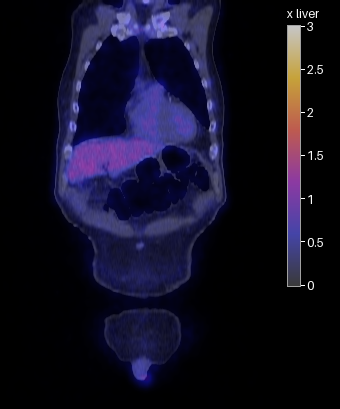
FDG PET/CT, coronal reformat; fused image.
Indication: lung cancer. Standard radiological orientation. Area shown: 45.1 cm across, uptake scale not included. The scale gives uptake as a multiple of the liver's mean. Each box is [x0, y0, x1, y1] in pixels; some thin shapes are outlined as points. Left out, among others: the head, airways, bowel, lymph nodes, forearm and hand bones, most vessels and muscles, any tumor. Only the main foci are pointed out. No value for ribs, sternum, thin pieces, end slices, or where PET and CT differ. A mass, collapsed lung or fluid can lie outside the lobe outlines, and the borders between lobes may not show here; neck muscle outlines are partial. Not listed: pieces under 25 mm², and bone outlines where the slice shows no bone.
The plane lies in the front part of the trunk.
| Structure | Location | Uptake |
|---|---|---|
| liver | [69, 140, 164, 180] | here 0.9 times the whole liver's mean |
| right middle lobe | [74, 91, 128, 143] | mean uptake 0.2 times the liver's |
| left upper lobe | [146, 37, 208, 127] | mean uptake 0.2 times the liver's |
| right upper lobe | [81, 37, 138, 96] | mean uptake 0.2 times the liver's |
| stomach | [134, 147, 192, 180] | mean uptake 0.2 times the liver's |
| myocardium | [160, 103, 196, 139] | - |
| left ventricle | [169, 109, 192, 136] | mean uptake 0.7 times the liver's |
| right ventricle | [130, 87, 175, 143] | mean uptake 0.6 times the liver's |
| pulmonary artery | [154, 84, 157, 86] | - |
| left clavicle | [152, 12, 168, 30] | mean uptake 0.6 times the liver's |
| right clavicle | [117, 12, 129, 24] | - |
| sternum | [126, 22, 137, 36] and [145, 25, 153, 33] | - |
| right ribs | [96, 44, 101, 49] and [85, 62, 88, 68] and [77, 81, 80, 90] and [73, 103, 77, 111] and [70, 122, 75, 130] and [64, 144, 70, 152] | - |
| left ribs | [185, 44, 189, 49] and [194, 62, 197, 68] and [202, 78, 206, 86] and [207, 100, 211, 108] and [209, 122, 214, 130] and [211, 144, 217, 152] | - |